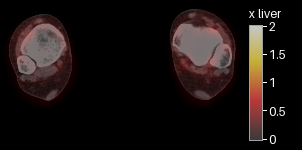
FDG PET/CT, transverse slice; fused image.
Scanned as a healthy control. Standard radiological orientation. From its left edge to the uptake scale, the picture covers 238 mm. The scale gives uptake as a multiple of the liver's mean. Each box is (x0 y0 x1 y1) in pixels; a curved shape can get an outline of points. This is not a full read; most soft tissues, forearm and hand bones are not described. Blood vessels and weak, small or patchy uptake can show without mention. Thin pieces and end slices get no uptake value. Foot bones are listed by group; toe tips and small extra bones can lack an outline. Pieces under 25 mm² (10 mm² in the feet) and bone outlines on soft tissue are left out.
The slice passes through the ankles or feet.
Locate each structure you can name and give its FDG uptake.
[{"structure": "left fibula", "location": "(210 43 231 67)", "uptake": "mean uptake 0.1 times the liver's"}, {"structure": "right fibula", "location": "(17 54 35 74)", "uptake": "mean uptake 0.1 times the liver's"}, {"structure": "left tibia", "location": "(173 24 222 65)", "uptake": "mean uptake 0.1 times the liver's"}, {"structure": "right tibia", "location": "(20 24 64 67)", "uptake": "mean uptake 0.1 times the liver's"}, {"structure": "left tarsal bones", "location": "(202 45 207 48)"}]